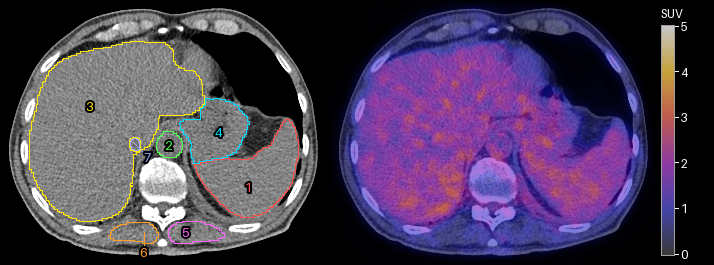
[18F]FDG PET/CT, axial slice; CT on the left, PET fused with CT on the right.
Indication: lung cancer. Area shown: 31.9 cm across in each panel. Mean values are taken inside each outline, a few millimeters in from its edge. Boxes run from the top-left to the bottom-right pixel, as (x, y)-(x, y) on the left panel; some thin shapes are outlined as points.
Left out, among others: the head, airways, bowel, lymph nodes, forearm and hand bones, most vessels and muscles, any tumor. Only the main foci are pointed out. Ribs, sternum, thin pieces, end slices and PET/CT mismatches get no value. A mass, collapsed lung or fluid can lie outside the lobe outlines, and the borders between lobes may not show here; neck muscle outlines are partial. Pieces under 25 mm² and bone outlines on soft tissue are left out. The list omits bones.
The slice passes through the abdomen.
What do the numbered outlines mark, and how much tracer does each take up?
1: spleen, SUVmean about 2.1, similar to the liver
2: aorta, SUVmean about 1.8, similar to the liver
3: liver, SUVmean about 1.9
4: stomach, SUVmean about 1.9, similar to the liver
5: left deep back muscles, SUVmean about 0.9
6: right deep back muscles, SUVmean about 0.8
7: inferior vena cava